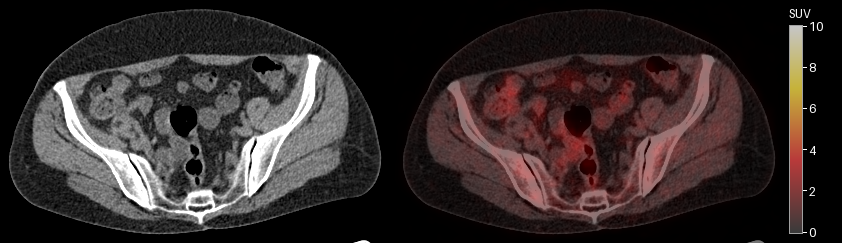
[18F]FDG PET/CT, axial view; left: CT; right: fused PET/CT.
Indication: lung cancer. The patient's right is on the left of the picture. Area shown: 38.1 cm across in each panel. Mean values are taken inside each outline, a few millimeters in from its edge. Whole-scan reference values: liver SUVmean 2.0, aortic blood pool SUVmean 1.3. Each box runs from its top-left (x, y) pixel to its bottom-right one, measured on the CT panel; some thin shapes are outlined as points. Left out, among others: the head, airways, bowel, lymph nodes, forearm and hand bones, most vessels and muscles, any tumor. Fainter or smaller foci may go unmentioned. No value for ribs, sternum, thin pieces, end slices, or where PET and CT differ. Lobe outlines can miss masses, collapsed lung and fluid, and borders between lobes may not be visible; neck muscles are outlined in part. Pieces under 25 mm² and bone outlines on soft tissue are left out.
Pelvis.
| Structure | Location | Uptake |
|---|---|---|
| left iliac artery | (242, 118) to (248, 124) | - |
| left iliac vein | (237, 125) to (251, 135) | - |
| right iliac vein | (131, 138) to (145, 149) | - |
| left gluteus maximus | outline (329, 148) (338, 151) (338, 163) (333, 167) (291, 187) (268, 203) (249, 207) (280, 171) | SUVmean about 0.8 |
| right gluteus maximus | outline (68, 175) (84, 176) (105, 185) (131, 204) (150, 211) (154, 217) (143, 220) (117, 212) (69, 187) (65, 181) | SUVmean about 0.6 |
| left gluteus medius | outline (331, 74) (344, 88) (345, 120) (341, 132) (277, 166) (283, 145) (322, 106) (326, 79) | SUVmean about 1.0 |
| right gluteus medius | outline (40, 114) (48, 119) (58, 138) (105, 165) (113, 175) (113, 183) (41, 160) (34, 146) (34, 122) | SUVmean about 0.8 |
| left gluteus minimus | (311, 68) to (324, 112) | - |
| right gluteus minimus | outline (52, 99) (59, 102) (65, 126) (88, 150) (75, 146) (58, 132) (52, 115) | - |
| left iliopsoas | (246, 67) to (307, 130) | SUVmean about 1.0 |
| right iliopsoas | (77, 111) to (133, 149) | SUVmean about 0.9 |
| left ilium | outline (309, 54) (319, 59) (314, 70) (313, 101) (304, 117) (288, 131) (279, 145) (267, 178) (249, 195) (251, 154) (257, 138) (284, 124) (299, 107) (308, 83) | SUVmean about 1.6 |
| right ilium | outline (60, 81) (65, 82) (65, 90) (82, 129) (98, 145) (127, 154) (147, 191) (148, 206) (128, 197) (105, 159) (71, 132) (63, 101) (54, 89) | SUVmean about 1.5 |
| sacrum | outline (249, 141) (247, 194) (234, 203) (206, 212) (201, 221) (187, 212) (152, 207) (145, 179) (132, 161) (134, 154) (145, 159) (157, 181) (161, 182) (162, 195) (175, 204) (181, 204) (192, 191) (210, 190) (215, 196) (224, 196) (234, 184) (234, 173) (242, 158) (243, 147) | SUVmean about 1.2 |